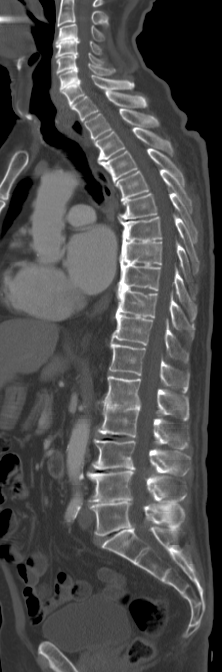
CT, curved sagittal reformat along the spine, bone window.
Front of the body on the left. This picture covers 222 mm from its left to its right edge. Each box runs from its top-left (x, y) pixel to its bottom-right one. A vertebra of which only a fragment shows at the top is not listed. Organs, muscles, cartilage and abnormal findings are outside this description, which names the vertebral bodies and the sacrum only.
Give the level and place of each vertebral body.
The vertebral bodies shown are:
- C2: (57, 0) to (75, 25) (only partly shown)
- C3: (59, 25) to (77, 39)
- C4: (58, 40) to (77, 54)
- C5: (58, 56) to (75, 69)
- C6: (60, 70) to (77, 85)
- C7: (64, 83) to (81, 100)
- T1: (74, 98) to (95, 117)
- T2: (86, 116) to (109, 137)
- T3: (97, 134) to (122, 159)
- T4: (105, 153) to (134, 178)
- T5: (117, 173) to (147, 197)
- T6: (125, 196) to (155, 217)
- T7: (123, 219) to (159, 240)
- T8: (121, 241) to (161, 262)
- T9: (120, 265) to (159, 288)
- T10: (117, 287) to (155, 316)
- T11: (115, 316) to (151, 343)
- T12: (111, 346) to (143, 372)
- L1: (105, 379) to (139, 406)
- L2: (101, 406) to (137, 435)
- L3: (96, 441) to (134, 469)
- L4: (94, 472) to (130, 501)
- L5: (95, 502) to (128, 535)
- Sacrum and coccyx: (102, 524) to (202, 637)